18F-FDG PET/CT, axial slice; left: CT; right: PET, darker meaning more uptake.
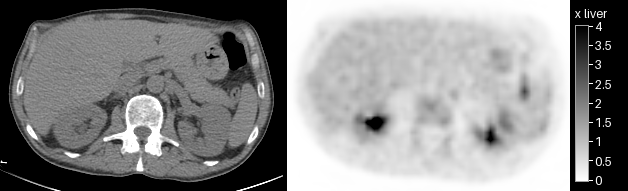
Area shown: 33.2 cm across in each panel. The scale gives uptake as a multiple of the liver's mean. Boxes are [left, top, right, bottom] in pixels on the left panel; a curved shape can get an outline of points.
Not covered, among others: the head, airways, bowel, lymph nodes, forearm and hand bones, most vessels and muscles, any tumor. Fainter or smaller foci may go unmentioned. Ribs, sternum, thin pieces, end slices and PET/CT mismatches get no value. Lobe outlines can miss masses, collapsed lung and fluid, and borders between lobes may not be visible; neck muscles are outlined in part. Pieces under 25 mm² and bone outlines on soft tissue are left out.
Abdominal level.
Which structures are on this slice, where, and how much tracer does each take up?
[{"structure": "left kidney", "location": "[178, 105, 230, 154]", "uptake": "mean uptake 1.6 times the liver's"}, {"structure": "right kidney", "location": "[54, 105, 107, 148]", "uptake": "mean uptake 1.8 times the liver's"}, {"structure": "liver", "location": "[23, 20, 216, 135]", "uptake": "mean uptake on this slice 1.0 times the whole liver's mean"}, {"structure": "pancreas", "location": "outline 159,59 189,61 199,77 225,91 229,96 229,104 195,98 171,67 158,71 145,68 145,64", "uptake": "mean uptake 0.9 times the liver's"}, {"structure": "spleen", "location": "[226, 82, 257, 147]", "uptake": "mean uptake 1.0 times the liver's"}, {"structure": "stomach", "location": "[195, 46, 227, 79]", "uptake": "mean uptake 1.2 times the liver's"}, {"structure": "aorta", "location": "[146, 75, 163, 92]", "uptake": "mean uptake 1.0 times the liver's"}, {"structure": "inferior vena cava", "location": "[116, 71, 139, 89]", "uptake": "mean uptake 0.8 times the liver's"}, {"structure": "left deep back muscles", "location": "[147, 146, 198, 175]", "uptake": "mean uptake 0.5 times the liver's"}, {"structure": "right deep back muscles", "location": "[85, 144, 134, 171]", "uptake": "mean uptake 0.5 times the liver's"}, {"structure": "left psoas", "location": "[165, 112, 173, 134]"}, {"structure": "right psoas", "location": "[111, 108, 121, 131]"}, {"structure": "vertebrae (parts of two levels)", "location": "outline 140,95 157,100 162,113 158,133 177,143 175,145 163,141 159,155 154,152 154,146 148,140 152,130 146,125 137,125 132,129 135,139 127,151 122,152 123,141 120,138 104,140 127,130 127,104 and [130, 141, 138, 151] and [145, 143, 153, 153] and [137, 161, 141, 170]", "uptake": "mean uptake 1.3 times the liver's"}, {"structure": "right ribs", "location": "[17, 82, 22, 93] and [27, 125, 36, 138] and [65, 152, 78, 157]"}, {"structure": "left ribs", "location": "[258, 86, 263, 96] and [248, 127, 257, 142] and [204, 162, 217, 165]"}]
On PET there is increased uptake at [192, 125, 212, 145] and [213, 119, 221, 128], in or next to the left kidney (highest among them: peak above 4 times the liver's mean, the top of the scale). Increased uptake in or close to the right kidney lies at [69, 113, 100, 133]; peak above 4 times the liver's mean, the top of the scale.
Further areas of uptake in the abdomen or pelvis: [234, 85, 241, 98]; peak uptake 2.9 times the liver's mean.